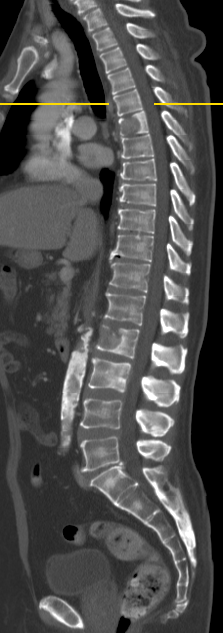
The yellow line on this side view shows where the following axial slice lies.
Level: T5.
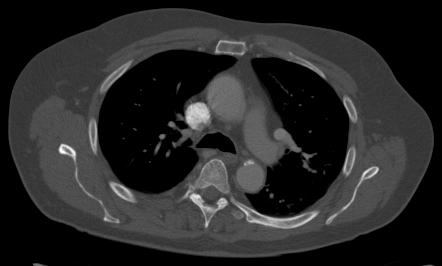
Transverse CT slice, bone window.
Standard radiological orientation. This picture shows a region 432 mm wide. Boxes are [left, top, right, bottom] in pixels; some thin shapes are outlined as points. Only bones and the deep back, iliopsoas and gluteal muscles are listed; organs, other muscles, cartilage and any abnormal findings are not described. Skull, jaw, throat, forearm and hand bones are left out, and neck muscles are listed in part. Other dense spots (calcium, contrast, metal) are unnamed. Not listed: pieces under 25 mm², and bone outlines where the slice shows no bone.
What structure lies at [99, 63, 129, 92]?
Right 3rd rib.
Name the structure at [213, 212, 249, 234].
Left deep back muscles.
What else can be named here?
Right scapula: outline 62,143 71,146 76,153 77,176 80,183 118,222 105,220 102,206 79,185 75,178 73,160 58,150
Right 6th rib: [183, 183, 193, 197]
Left 5th rib: [342, 149, 354, 177]
Right 4th rib: [88, 119, 97, 154]
Left scapula: outline 372,166 378,168 377,172 364,180 357,188 351,203 329,223 326,223 331,215 340,210 351,199 362,173
Part of T6: [233, 212, 241, 217] and [216, 198, 226, 203]
Left 6th rib: outline 230,196 272,218 292,218 309,212 315,212 315,215 308,222 292,228 264,225 247,220
Right deep back muscles: [165, 204, 203, 231]
Left 3rd rib: [289, 54, 326, 78]
Left 4th rib: [344, 98, 357, 122]
Right 5th rib: [110, 183, 137, 202]
Sternum: [215, 40, 246, 55]
T5 vertebra: [195, 158, 229, 192] and outline 193,193 196,198 203,201 205,206 217,207 218,204 228,203 223,208 218,209 211,216 208,225 205,226 204,213 190,199 190,195